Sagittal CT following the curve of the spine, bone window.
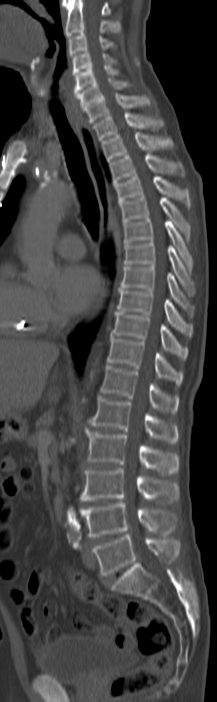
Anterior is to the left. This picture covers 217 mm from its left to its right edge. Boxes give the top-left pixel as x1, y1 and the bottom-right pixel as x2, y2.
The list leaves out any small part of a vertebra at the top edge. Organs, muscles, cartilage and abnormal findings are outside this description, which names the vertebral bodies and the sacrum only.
The vertebral bodies shown are:
C2: x1=66 y1=0 x2=83 y2=35 (only partly shown)
C3: x1=69 y1=36 x2=86 y2=51
C4: x1=73 y1=54 x2=91 y2=69
C5: x1=76 y1=72 x2=94 y2=87
C6: x1=81 y1=87 x2=100 y2=103
C7: x1=86 y1=99 x2=107 y2=119
T1: x1=95 y1=120 x2=114 y2=137
T2: x1=103 y1=137 x2=124 y2=157
T3: x1=109 y1=159 x2=133 y2=179
T4: x1=115 y1=178 x2=141 y2=198
T5: x1=120 y1=199 x2=148 y2=219
T6: x1=125 y1=222 x2=152 y2=240
T7: x1=125 y1=244 x2=154 y2=263
T8: x1=123 y1=270 x2=154 y2=288
T9: x1=120 y1=291 x2=152 y2=312
T10: x1=115 y1=314 x2=148 y2=337
T11: x1=108 y1=339 x2=144 y2=365
T12: x1=103 y1=369 x2=136 y2=395
L1: x1=92 y1=399 x2=130 y2=428
L2: x1=89 y1=432 x2=125 y2=461
L3: x1=83 y1=471 x2=122 y2=500
L4: x1=86 y1=504 x2=125 y2=536
L5: x1=95 y1=537 x2=133 y2=572
Sacrum and coccyx: x1=111 y1=561 x2=197 y2=692